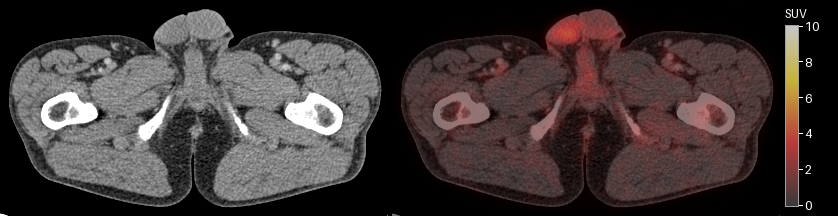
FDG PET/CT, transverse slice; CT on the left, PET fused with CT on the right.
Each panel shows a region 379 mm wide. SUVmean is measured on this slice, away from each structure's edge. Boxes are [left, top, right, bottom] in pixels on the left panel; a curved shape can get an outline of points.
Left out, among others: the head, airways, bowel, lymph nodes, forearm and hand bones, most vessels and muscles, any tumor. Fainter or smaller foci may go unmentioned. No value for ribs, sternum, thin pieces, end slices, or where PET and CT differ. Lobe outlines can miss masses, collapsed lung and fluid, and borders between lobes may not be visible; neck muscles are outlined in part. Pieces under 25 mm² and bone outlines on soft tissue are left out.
The slice passes through the pelvis.
Anatomy and uptake:
Left gluteus maximus: [219, 147, 346, 195]; mean SUV 0.6
Right gluteus maximus: [48, 144, 165, 192]; mean SUV 0.6
Left ischium: [231, 111, 247, 135]
Right ischiopubic ramus and ischium: outline 168,96 169,103 165,107 161,123 149,138 140,138 140,125 149,122 162,109 163,102
Left femur: [285, 93, 342, 134]; mean SUV 1.3
Right femur: [41, 92, 96, 129]; mean SUV 1.0